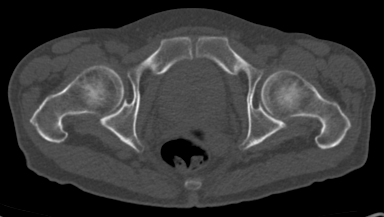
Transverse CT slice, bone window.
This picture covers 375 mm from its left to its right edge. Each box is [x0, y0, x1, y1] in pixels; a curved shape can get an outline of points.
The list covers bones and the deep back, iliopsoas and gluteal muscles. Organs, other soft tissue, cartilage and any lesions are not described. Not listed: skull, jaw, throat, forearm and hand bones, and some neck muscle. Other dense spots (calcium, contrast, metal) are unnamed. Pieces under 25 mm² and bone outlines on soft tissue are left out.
The slice passes through the pelvis.
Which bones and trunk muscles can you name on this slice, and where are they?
Left hip bone at outline 200,36 226,36 229,46 244,61 262,70 254,87 254,98 282,119 283,128 257,145 241,149 249,128 249,79 243,71 229,74 214,61 197,57 195,52. The right hip bone is at outline 175,36 188,36 191,55 177,61 162,74 144,69 140,75 136,135 142,146 137,151 101,125 100,119 122,106 124,99 129,101 132,98 133,87 127,72 148,58 160,46 161,39. Coccyx or lowest sacrum: [185, 177, 200, 188]. Left femur at [260, 69, 350, 149]. The right femur is at [30, 65, 124, 143]. The left gluteus maximus is at [215, 152, 337, 192]. Right gluteus maximus at [44, 146, 172, 197]. Left iliopsoas: [281, 47, 314, 77]. Right iliopsoas at [70, 46, 105, 61].